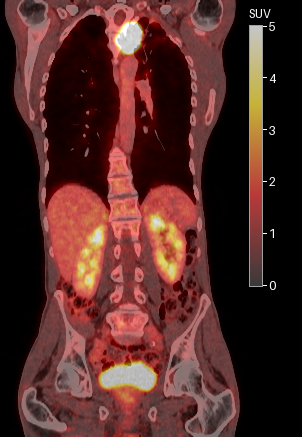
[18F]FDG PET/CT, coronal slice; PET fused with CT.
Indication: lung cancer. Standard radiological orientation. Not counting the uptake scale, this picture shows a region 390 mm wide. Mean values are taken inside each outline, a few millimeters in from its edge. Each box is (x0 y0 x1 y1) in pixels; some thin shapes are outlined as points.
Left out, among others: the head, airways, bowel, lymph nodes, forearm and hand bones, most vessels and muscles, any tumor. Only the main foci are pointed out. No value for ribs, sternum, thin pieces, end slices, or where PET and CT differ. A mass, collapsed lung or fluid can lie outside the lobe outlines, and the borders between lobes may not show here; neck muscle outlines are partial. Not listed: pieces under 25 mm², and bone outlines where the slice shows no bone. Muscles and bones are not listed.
The plane lies in the middle of the trunk.
On this slice:
- Urinary bladder: (111 383 145 393); peak over SUV 5, where the scale ends
- Left kidney: (145 218 186 282); SUVmean about 2.9, above the liver
- Right kidney: (73 223 107 297); SUVmean about 3.0, above the liver
- Liver: (47 186 104 280); SUVmean about 1.9
- Left lower lobe: (131 90 194 202); SUVmean about 0.5, well below the liver
- Right lower lobe: (45 79 119 207); SUVmean about 0.5, well below the liver
- Left upper lobe: (134 19 190 98); SUVmean about 0.5, well below the liver
- Right upper lobe: (43 15 111 117); SUVmean about 0.4, well below the liver
- Spleen: (144 186 195 230); SUVmean about 1.7, similar to the liver
- Aorta: (120 56 137 151); SUVmean about 1.5, below the liver
- Left iliac vein: (144 324 162 350); SUVmean about 1.6, below the liver
- Pulmonary artery: (137 83 152 110); SUVmean about 1.6, below the liver
Increased uptake in or close to the urinary bladder lies at (100 362 154 389); peak over SUV 5, where the scale ends. On PET there is increased uptake at (152 218 162 228) and (168 266 173 275), in or next to the left kidney (brightest of these: peak over SUV 5, where the scale ends). On PET there is increased uptake at (80 266 82 273), (86 278 90 282) and (91 229 100 243), in or next to the right kidney (brightest of these: peak over SUV 5, where the scale ends).
There is a focus of increased uptake in the chest, left of the midline, next to the left upper lobe and the spine (peak over SUV 5, where the scale ends), at (115 21 142 53).